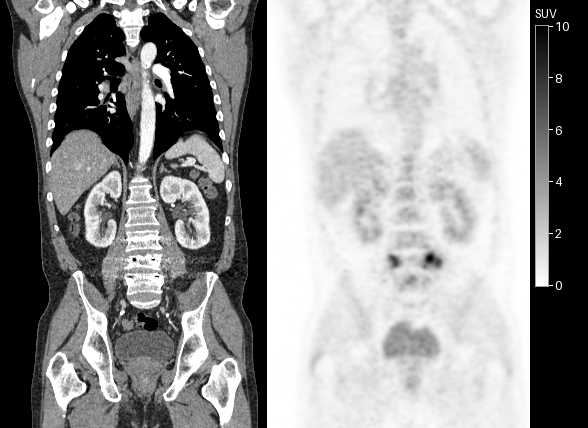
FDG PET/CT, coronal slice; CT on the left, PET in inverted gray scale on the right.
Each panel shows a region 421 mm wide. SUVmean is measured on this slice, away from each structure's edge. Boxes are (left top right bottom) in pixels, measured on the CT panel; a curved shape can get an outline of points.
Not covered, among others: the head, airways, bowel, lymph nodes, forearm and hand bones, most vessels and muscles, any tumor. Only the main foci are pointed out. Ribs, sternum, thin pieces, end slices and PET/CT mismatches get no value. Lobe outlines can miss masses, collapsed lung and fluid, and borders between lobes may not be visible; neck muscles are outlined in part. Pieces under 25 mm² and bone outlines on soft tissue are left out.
The plane lies in the back part of the trunk.
Anatomy and uptake:
- Left adrenal: (159 163 167 171)
- Right adrenal: (113 159 119 167)
- Bladder: (117 335 172 359); SUV up to 4.9 here
- Left kidney: (160 176 209 248); mean SUV 2.2, similar to the liver
- Right kidney: (84 170 120 246); mean SUV 2.5, above the liver
- Liver: (50 129 115 214); mean SUV 2.0
- Lower lobe of the left lung: (153 96 221 158); mean SUV 0.5, well below the liver
- Lower lobe of the right lung: (50 88 131 162) and (118 67 123 75); mean SUV 0.6, well below the liver
- Middle lobe of the right lung: outline 87,95 91,95 87,100 76,101 57,108 57,101
- Upper lobe of the left lung: (140 12 213 106); mean SUV 0.5, well below the liver
- Upper lobe of the right lung: (57 13 124 100); mean SUV 0.5, well below the liver
- Spleen: (165 134 224 183) and (169 163 177 168); mean SUV 1.7, similar to the liver
- Aorta: (139 43 155 160); mean SUV 1.7, similar to the liver
- Portal or splenic vein: (181 159 199 166)
- Pulmonary artery: (153 65 171 87); mean SUV 1.7, similar to the liver
- Left gluteus medius: (210 281 241 353); mean SUV 1.0
- Right gluteus medius: (48 279 77 355); mean SUV 1.0
- Left gluteus minimus: (201 311 220 353); mean SUV 1.0
- Right gluteus minimus: (61 307 87 351); mean SUV 1.1
- Left psoas muscle: outline 160,207 168,231 183,257 183,270 175,275 170,271 175,268 178,259 174,253 164,248 160,240 162,224 157,216; mean SUV 1.0
- Left iliopsoas muscle: (179 282 203 308); mean SUV 1.0
- Right psoas muscle: (102 217 124 291); mean SUV 0.9
- Right iliopsoas muscle: (84 279 107 310); mean SUV 0.7
- Left iliac bone, acetabulum and ischium: outline 208,272 213,272 216,278 206,299 200,320 201,335 207,353 199,366 188,376 185,385 178,391 175,398 165,400 165,388 170,386 174,380 179,351 184,340 184,329 181,325 182,313 190,311 200,304 206,293 206,276; mean SUV 1.1
- Right iliac bone, acetabulum and ischium: outline 77,270 81,272 84,295 87,300 105,315 105,340 110,356 111,376 119,393 119,400 108,400 103,395 99,385 98,373 84,355 83,345 88,331 88,312 79,293 76,279 73,276 73,273; mean SUV 1.2
- Sacrum: (130 299 159 308)
- Left clavicle: (173 0 185 8)
- Right clavicle: (74 0 87 6)
- Left femur: (202 357 239 425); mean SUV 0.7
- Right femur: (46 352 84 410); mean SUV 0.7
- Left humerus: (204 0 233 18); mean SUV 0.5
- Right humerus: (35 0 53 15); mean SUV 0.4
- Left scapula: (205 11 224 28) and (189 0 195 10); mean SUV 1.4
- Right scapula: (40 1 75 38); mean SUV 1.2
- Vertebrae (parts of 10 levels): (106 0 123 4) and (137 0 150 3) and (120 9 142 25) and (123 27 139 40) and (127 42 136 46) and (131 176 147 181) and (126 185 154 203) and (125 206 158 225) and (125 231 160 250) and (125 253 161 268) and (124 273 163 293); mean SUV 2.4 outside the foci
- Right ribs: (101 0 103 4) and (113 11 119 16) and (76 26 83 33) and (62 50 66 59) and (57 71 60 79) and (52 88 56 95) and (50 103 55 111) and (48 120 54 128) and (46 137 51 145) and (46 161 50 171) and (47 192 51 200) and (54 225 58 229)
- Left ribs: (156 0 163 6) and (143 9 148 15) and (182 28 190 34) and (198 47 202 55) and (205 65 210 74) and (210 81 214 87) and (214 95 219 102) and (216 111 221 119) and (219 129 224 139) and (223 152 227 162) and (226 180 230 190) and (225 216 230 223)
Increased uptake in or close to the bladder lies at (118 341 138 354), (125 335 134 340) and (126 326 164 353); brightest of these: SUV up to 4.9 here. On PET there is increased uptake at (91 207 95 212), in or next to the right kidney (SUV up to 4.7 here).
There is a focus of increased uptake in the abdomen, left of the midline, next to the left psoas muscle and the spine (peak above the display maximum of SUV 10), at (155 251 174 268). A focus of increased uptake lies at the edge of the spine, at (121 254 133 267); SUV up to 7.7 here. A focus of increased uptake lies in the spine, at (139 276 147 283); SUV up to 4.7 here. Uptake next to a vertebra can come from degenerative change or muscle, though infection, inflammation or a tumor can look alike.